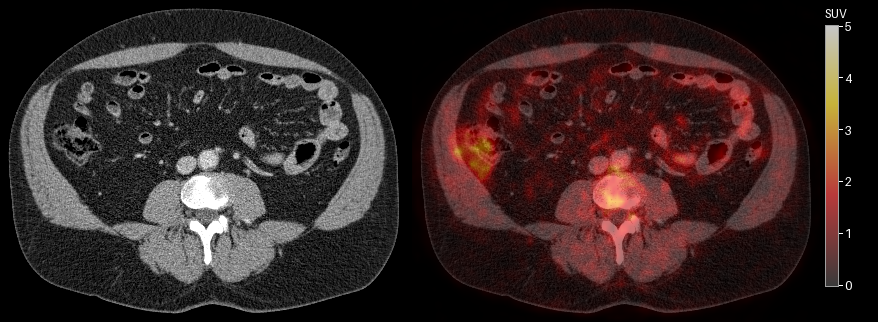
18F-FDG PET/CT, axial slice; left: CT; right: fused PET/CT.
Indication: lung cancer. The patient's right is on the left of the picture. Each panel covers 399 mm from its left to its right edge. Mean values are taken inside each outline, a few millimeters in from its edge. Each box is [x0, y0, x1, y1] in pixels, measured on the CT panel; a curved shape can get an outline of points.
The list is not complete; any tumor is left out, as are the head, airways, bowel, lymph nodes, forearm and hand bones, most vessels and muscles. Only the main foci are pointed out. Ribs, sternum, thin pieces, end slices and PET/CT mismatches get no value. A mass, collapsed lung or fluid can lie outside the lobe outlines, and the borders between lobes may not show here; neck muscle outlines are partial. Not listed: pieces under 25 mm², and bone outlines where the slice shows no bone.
Abdominal level.
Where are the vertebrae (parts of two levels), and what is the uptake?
At [180, 176, 227, 208] and [219, 216, 227, 229] and outline 191,221 199,222 205,229 213,221 221,225 222,231 214,232 209,241 209,263 205,261 202,238 198,232 190,228; SUVmean 1.8.
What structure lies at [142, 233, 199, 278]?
Right deep back muscles, SUVmean 0.8.
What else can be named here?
Inferior vena cava: [176, 156, 195, 174]; SUVmean 1.3
Left psoas: [233, 176, 262, 218]; SUVmean 0.9
Aorta: [197, 150, 218, 168]; SUVmean 1.6
Right psoas: [146, 181, 179, 221]; SUVmean 1.0
Left deep back muscles: [214, 230, 272, 278]; SUVmean 0.8